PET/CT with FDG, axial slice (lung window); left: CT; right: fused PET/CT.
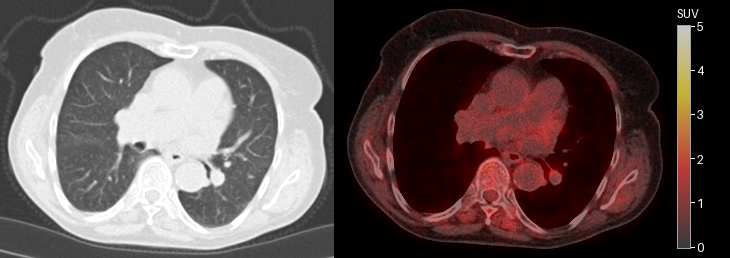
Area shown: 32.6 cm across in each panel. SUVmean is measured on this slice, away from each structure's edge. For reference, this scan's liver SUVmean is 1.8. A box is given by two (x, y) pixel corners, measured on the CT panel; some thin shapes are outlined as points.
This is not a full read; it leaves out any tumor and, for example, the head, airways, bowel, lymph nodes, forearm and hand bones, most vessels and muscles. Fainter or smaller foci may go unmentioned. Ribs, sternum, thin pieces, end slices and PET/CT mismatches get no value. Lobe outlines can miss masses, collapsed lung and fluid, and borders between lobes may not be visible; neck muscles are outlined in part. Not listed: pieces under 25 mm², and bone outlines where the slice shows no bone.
Chest.
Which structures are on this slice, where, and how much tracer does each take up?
Structures:
Left lower lobe: (178, 176)-(252, 227); SUVmean 0.5, well below the liver
Right lower lobe: (56, 144)-(160, 212); SUVmean 0.4, well below the liver
Left upper lobe: (204, 59)-(277, 195); SUVmean 0.4, well below the liver
Right upper lobe: (56, 42)-(172, 149); SUVmean 0.3, well below the liver
Aorta: (153, 68)-(189, 106) and (175, 162)-(204, 191); SUVmean 1.0, below the liver
Pulmonary artery: (124, 79)-(223, 140) and (215, 173)-(223, 183); SUVmean 1.0, below the liver
Left deep back muscles: (156, 213)-(183, 232); SUVmean 1.4
Right deep back muscles: (121, 208)-(144, 223); SUVmean 1.2
Left scapula: (264, 170)-(299, 208)
Right scapula: (26, 141)-(43, 176)
Sternum: (163, 43)-(197, 57)
Vertebrae (parts of three levels): (124, 159)-(175, 217) and (144, 205)-(160, 217) and (147, 218)-(152, 224); SUVmean 1.6
Right ribs: (64, 50)-(90, 89) and (50, 115)-(57, 135) and (48, 150)-(55, 172) and (55, 185)-(70, 212) and (130, 185)-(135, 194) and (88, 199)-(125, 220)
Left ribs: (278, 107)-(283, 132) and (273, 151)-(280, 169) and (258, 178)-(268, 198) and outline (171, 189) (173, 189) (184, 212) (204, 231) (198, 231) (194, 227) (188, 226) (178, 215) (176, 207) (169, 196) and (230, 210)-(247, 229)